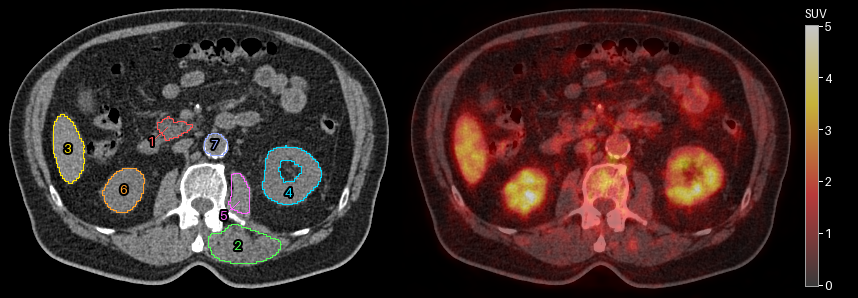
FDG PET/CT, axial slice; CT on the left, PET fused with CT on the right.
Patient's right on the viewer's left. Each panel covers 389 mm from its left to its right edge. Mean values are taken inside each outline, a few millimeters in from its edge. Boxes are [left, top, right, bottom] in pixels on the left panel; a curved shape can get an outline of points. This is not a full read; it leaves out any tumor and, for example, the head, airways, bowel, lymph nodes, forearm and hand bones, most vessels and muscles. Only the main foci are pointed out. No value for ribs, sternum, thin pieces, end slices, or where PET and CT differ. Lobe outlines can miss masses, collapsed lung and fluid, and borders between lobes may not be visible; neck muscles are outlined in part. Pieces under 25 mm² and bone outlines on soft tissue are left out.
Abdomen.
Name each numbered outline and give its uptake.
1: pancreas, mean SUV 1.4
2: left paraspinal muscles, mean SUV 0.8
3: liver, mean SUV 2.7
4: left kidney, mean SUV 3.0
5: left psoas muscle, mean SUV 1.0
6: right kidney, mean SUV 3.6
7: aorta, mean SUV 1.8
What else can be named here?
Gallbladder: [79, 93, 92, 110]
IVC: [171, 138, 192, 152]
Right paraspinal muscles: [120, 224, 190, 261]; mean SUV 0.7
Right psoas muscle: [156, 171, 176, 212]; mean SUV 0.8
Vertebrae (parts of two levels): [167, 164, 244, 230] and [188, 216, 196, 224] and [205, 216, 213, 226] and [193, 236, 203, 250]; mean SUV 2.2
Right ribs: [50, 185, 61, 204] and [96, 227, 113, 232]
Left ribs: [341, 188, 347, 207] and [294, 228, 309, 233]
On PET there is increased uptake at [124, 192, 130, 200], in or next to the right kidney (peak above the display maximum of SUV 5).